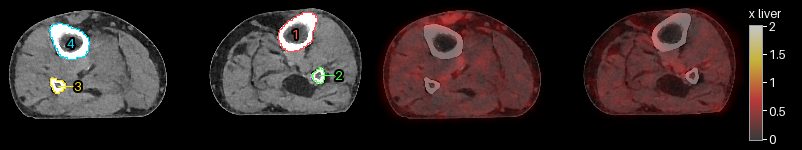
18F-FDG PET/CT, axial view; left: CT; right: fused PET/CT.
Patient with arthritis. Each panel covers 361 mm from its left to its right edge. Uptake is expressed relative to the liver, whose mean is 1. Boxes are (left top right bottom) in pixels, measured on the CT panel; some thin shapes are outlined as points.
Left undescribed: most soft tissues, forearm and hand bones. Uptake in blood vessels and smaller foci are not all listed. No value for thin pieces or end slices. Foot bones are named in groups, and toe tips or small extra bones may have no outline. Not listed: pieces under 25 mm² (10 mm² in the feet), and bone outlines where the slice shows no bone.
The slice passes through the lower legs.
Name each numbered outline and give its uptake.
1: left tibia, mean uptake 0.1 times the liver's
2: left fibula
3: right fibula
4: right tibia, mean uptake 0.1 times the liver's